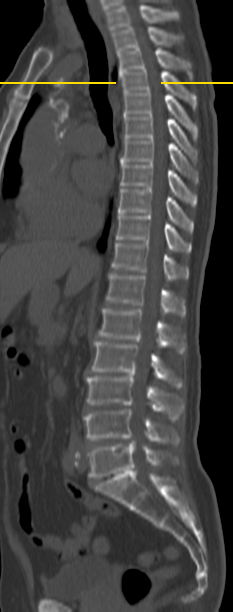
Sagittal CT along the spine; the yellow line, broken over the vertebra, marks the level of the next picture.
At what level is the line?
The line crosses the T4 vertebral body.
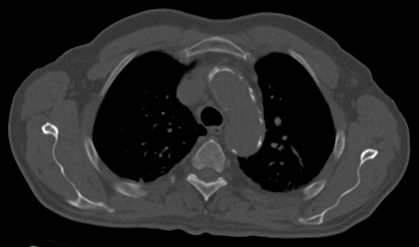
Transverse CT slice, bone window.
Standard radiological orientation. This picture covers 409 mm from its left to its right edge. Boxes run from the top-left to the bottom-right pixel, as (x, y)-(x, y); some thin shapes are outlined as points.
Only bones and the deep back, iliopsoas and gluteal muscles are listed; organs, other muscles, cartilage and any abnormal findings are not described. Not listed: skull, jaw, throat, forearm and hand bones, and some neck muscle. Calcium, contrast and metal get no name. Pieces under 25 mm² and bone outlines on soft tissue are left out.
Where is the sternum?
At (185, 36)-(247, 58).
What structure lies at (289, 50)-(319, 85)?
Left 2nd rib.
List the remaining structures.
Right 4th rib: (115, 183)-(145, 196)
Left 3rd rib: (334, 132)-(344, 159)
Left scapula: outline (368, 148) (375, 149) (377, 153) (360, 167) (358, 184) (324, 214) (320, 223) (302, 222) (300, 219) (319, 214) (332, 206) (356, 183) (360, 155)
Right 3rd rib: (84, 138)-(99, 171)
Right deep back muscles: (165, 186)-(200, 211)
Right scapula: outline (47, 122) (58, 129) (54, 154) (66, 177) (83, 196) (94, 202) (102, 202) (111, 210) (79, 207) (69, 201) (77, 195) (53, 158) (54, 138) (41, 129)
Left deep back muscles: (212, 189)-(247, 214)
T4 vertebra: (192, 140)-(225, 171) and (186, 175)-(227, 199)
Left 4th rib: (303, 181)-(325, 199)
Right 2nd rib: (100, 52)-(134, 97)